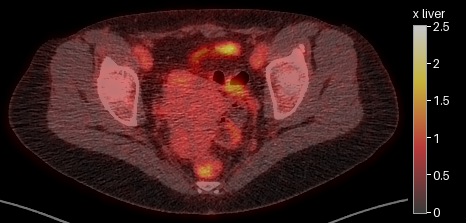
FDG PET/CT, axial slice; PET fused with CT.
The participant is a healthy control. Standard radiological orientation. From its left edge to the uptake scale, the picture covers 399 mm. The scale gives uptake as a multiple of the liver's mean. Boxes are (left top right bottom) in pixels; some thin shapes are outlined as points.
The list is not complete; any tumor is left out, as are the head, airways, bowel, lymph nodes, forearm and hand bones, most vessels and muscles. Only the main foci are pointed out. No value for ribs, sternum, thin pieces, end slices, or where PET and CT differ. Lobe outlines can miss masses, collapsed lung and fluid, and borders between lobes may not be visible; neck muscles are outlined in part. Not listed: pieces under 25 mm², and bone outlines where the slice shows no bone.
The slice passes through the pelvis.
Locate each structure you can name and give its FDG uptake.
| Structure | Location | Uptake |
|---|---|---|
| left external iliac or femoral artery | (257 42 266 50) | - |
| right external iliac or femoral artery | (134 45 143 53) | - |
| left external iliac or femoral vein | (249 48 262 67) | - |
| right external iliac or femoral vein | (140 51 153 70) | - |
| left gluteus maximus | outline 354,99 359,103 360,114 347,130 298,148 251,181 235,184 238,168 266,143 291,129 310,125 | mean uptake 0.2 times the liver's |
| right gluteus maximus | outline 54,106 86,128 150,149 179,172 185,180 185,190 175,190 116,156 67,141 50,127 49,111 | mean uptake 0.3 times the liver's |
| left gluteus medius | (306 43 354 118) | mean uptake 0.3 times the liver's |
| right gluteus medius | (50 52 89 122) | mean uptake 0.3 times the liver's |
| left gluteus minimus | (298 45 327 113) | mean uptake 0.3 times the liver's |
| right gluteus minimus | outline 83,59 88,63 89,74 108,114 106,116 89,104 78,84 78,69 | mean uptake 0.3 times the liver's |
| left iliopsoas | (266 26 306 56) | mean uptake 0.3 times the liver's |
| right iliopsoas | (96 34 139 67) | mean uptake 0.4 times the liver's |
| left ilium and acetabulum | (266 45 308 119) | mean uptake 0.6 times the liver's |
| right ilium and acetabulum | (97 57 139 125) | mean uptake 0.6 times the liver's |
| sacrum | (197 182 219 193) | - |